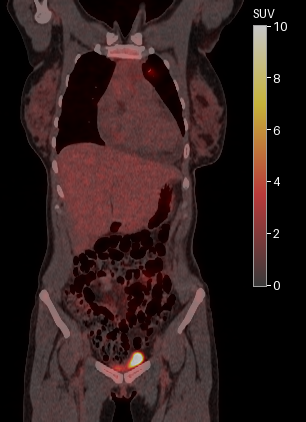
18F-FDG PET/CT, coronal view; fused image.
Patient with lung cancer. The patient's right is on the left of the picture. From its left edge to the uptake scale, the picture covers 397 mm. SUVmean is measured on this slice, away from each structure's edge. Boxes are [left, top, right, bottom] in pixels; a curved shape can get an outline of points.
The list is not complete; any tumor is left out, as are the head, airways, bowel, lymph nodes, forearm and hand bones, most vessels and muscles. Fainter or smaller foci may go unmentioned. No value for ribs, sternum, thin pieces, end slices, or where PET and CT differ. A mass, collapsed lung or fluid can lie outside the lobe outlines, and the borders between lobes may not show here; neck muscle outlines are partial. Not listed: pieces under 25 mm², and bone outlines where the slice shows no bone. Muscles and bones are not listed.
The plane lies in the front part of the trunk.
Outlined structures:
Urinary bladder: [109, 353, 142, 372]; peak over SUV 10, where the scale ends
Gallbladder: [87, 234, 95, 247]
Liver: [57, 143, 178, 252]; SUVmean about 1.6
Right lower lobe: [56, 131, 86, 151]
Right middle lobe: [58, 88, 103, 143]; SUVmean about 0.4
Left upper lobe: outline 148,56 156,56 166,69 173,84 181,109 182,134 174,114 160,97 155,86 144,76 143,64 147,65; SUVmean about 0.4
Right upper lobe: [68, 53, 114, 91]; SUVmean about 0.4
Stomach: outline 166,182 168,182 169,187 165,187 164,190 167,191 168,189 171,193 171,211 165,220 152,230 146,228 143,224 132,232 119,230 119,225 140,221 151,213 158,200 160,189; SUVmean about 1.1
Myocardium: [143, 107, 178, 149]; SUVmean about 1.1
Right atrium: [97, 88, 118, 140]; SUVmean about 1.1
Left ventricle: [155, 116, 173, 149]; SUVmean about 1.1
Right ventricle: [112, 90, 157, 151]; SUVmean about 1.1
Aorta: [112, 69, 128, 100]; SUVmean about 1.5
Left external iliac or femoral artery: [157, 336, 161, 346]
Right external iliac or femoral artery: [83, 330, 86, 340]
Left external iliac or femoral vein: [154, 341, 160, 361]
Right external iliac or femoral vein: [83, 341, 89, 355]
Pulmonary artery: [135, 81, 150, 91]; SUVmean about 1.0
On PET there is increased uptake at [127, 353, 143, 367], in or next to the urinary bladder (peak over SUV 10, where the scale ends).